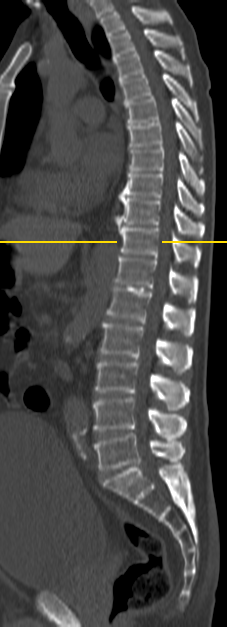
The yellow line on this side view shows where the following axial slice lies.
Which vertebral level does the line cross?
Level: T11.
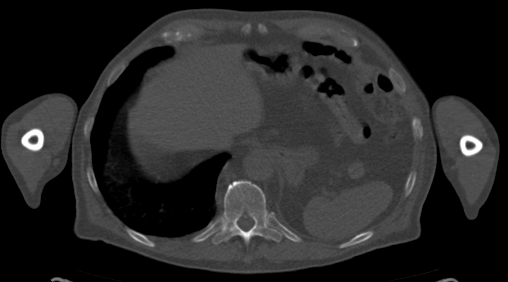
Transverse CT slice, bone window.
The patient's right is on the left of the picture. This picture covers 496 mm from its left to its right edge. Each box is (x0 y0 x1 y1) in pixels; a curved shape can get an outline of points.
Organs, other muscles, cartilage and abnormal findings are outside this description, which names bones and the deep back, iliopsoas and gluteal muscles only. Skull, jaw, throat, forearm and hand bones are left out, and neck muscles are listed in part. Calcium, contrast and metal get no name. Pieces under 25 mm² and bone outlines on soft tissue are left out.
T11 vertebra at (212 181 280 243). Left 7th rib at (389 67 405 91). Left 8th rib at (412 118 422 137). The left 9th rib is at (406 172 416 195). Left 10th rib at (340 230 373 246). Left 11th rib: (268 214 302 242). The right 7th rib is at (107 64 123 83). Right 8th rib at (84 118 93 134). Right 9th rib at (87 167 97 191). Right 10th rib at (126 229 153 246). The right 11th rib is at (191 218 223 242). Left humerus: (459 134 482 156). Right humerus: (21 128 44 151). Left deep back muscles: (252 241 316 260). Right deep back muscles: (188 241 242 260).